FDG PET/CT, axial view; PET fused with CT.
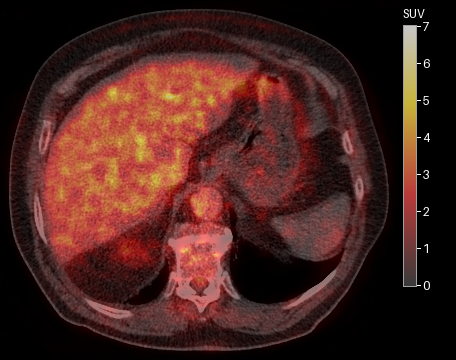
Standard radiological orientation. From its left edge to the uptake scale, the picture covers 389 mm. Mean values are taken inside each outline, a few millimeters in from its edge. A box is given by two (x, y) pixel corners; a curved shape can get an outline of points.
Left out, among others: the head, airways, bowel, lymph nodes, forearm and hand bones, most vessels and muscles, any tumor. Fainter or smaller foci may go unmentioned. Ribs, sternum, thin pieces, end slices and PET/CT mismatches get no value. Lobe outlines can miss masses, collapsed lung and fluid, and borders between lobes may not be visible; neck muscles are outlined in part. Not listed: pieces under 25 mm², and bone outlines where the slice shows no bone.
Lower chest and upper abdomen.
Structures:
Right adrenal gland: (155, 199)-(165, 216)
Liver: (42, 52)-(258, 262); SUVmean about 2.9
Left lower lobe: (231, 242)-(341, 302) and (231, 217)-(234, 238); SUVmean about 0.1, well below the liver
Right lower lobe: outline (166, 266) (167, 276) (161, 290) (148, 301) (139, 304) (134, 302) (143, 290) (154, 285) (155, 280)
Spleen: (271, 194)-(350, 258)
Stomach: (211, 72)-(302, 207); SUVmean about 1.1, well below the liver
Aorta: (191, 186)-(222, 219); SUVmean about 2.8, similar to the liver
Inferior vena cava: (163, 171)-(182, 185)
Left deep back muscles: (208, 302)-(268, 329); SUVmean about 0.9
Right deep back muscles: (135, 302)-(194, 332); SUVmean about 1.0
Vertebrae (parts of two levels): (169, 228)-(231, 293) and (177, 293)-(218, 310); SUVmean about 2.3
Right ribs: (38, 122)-(48, 153) and (34, 196)-(47, 244) and (169, 272)-(176, 292) and (88, 300)-(131, 318)
Left ribs: (343, 133)-(351, 153) and (356, 179)-(362, 199) and (283, 271)-(335, 309) and (222, 272)-(238, 297)